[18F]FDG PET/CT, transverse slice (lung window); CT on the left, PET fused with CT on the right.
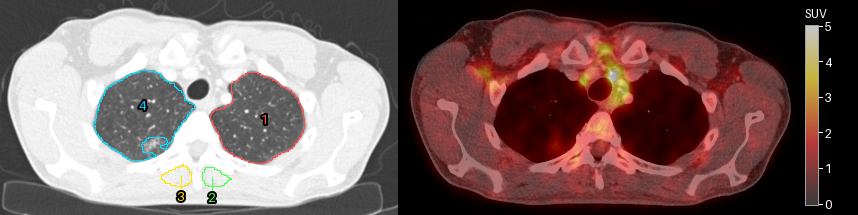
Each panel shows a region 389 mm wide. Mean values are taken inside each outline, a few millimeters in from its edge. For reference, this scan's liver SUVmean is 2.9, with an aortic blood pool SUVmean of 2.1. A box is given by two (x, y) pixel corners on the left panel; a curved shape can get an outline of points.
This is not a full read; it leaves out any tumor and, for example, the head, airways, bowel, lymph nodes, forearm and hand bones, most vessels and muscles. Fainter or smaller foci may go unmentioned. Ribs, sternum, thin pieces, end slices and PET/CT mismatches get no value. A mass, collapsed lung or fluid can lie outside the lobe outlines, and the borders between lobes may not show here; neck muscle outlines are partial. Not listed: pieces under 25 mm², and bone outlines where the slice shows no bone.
Thoracic level.
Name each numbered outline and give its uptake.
1: left upper lobe, SUVmean 0.7, well below the liver
2: left deep back muscles, SUVmean 1.0
3: right deep back muscles, SUVmean 1.2
4: right upper lobe, SUVmean 0.7, well below the liver
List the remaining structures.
Left clavicle: (219, 39)-(245, 63); SUVmean 1.4
Right clavicle: (159, 40)-(188, 63); SUVmean 1.2
Left scapula: outline (355, 111) (360, 112) (361, 118) (348, 125) (345, 140) (332, 162) (333, 170) (343, 179) (330, 185) (323, 174) (312, 174) (299, 180) (291, 193) (287, 191) (293, 175) (316, 169) (330, 158) (343, 138) (344, 115); SUVmean 0.8
Right scapula: outline (38, 99) (55, 105) (52, 129) (65, 153) (98, 173) (99, 184) (95, 190) (92, 190) (88, 177) (74, 168) (68, 168) (59, 176) (47, 169) (48, 165) (59, 160) (60, 151) (50, 130) (50, 115) (37, 107); SUVmean 0.9
Sternum: (181, 34)-(193, 47) and (218, 35)-(229, 49)
Vertebrae (parts of two levels): (179, 112)-(214, 143) and (161, 147)-(191, 171) and outline (208, 147) (211, 147) (216, 158) (231, 167) (229, 173) (225, 173) (223, 169) (207, 160) (202, 162) (201, 157) and (195, 172)-(200, 188); SUVmean 2.2
Right ribs: (116, 53)-(146, 79) and (88, 81)-(103, 105) and (84, 124)-(97, 148) and outline (176, 135) (180, 140) (178, 151) (154, 171) (130, 169) (130, 166) (151, 160) (166, 152) (174, 144)
Left ribs: (259, 63)-(286, 85) and (299, 93)-(314, 111) and (302, 129)-(315, 149) and outline (216, 138) (217, 146) (228, 155) (256, 166) (274, 167) (277, 171) (259, 174) (234, 168) (215, 152) (213, 141)
Focal uptake in the chest, near the midline, at (206, 67)-(217, 83): peak above SUV 5, the top of the scale. A focus of increased uptake lies in the chest, left of the midline, at (218, 88)-(224, 95); peak SUV 4.1 in this picture.